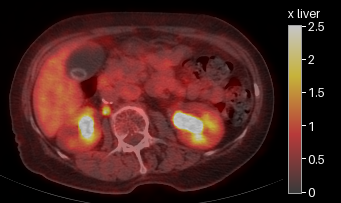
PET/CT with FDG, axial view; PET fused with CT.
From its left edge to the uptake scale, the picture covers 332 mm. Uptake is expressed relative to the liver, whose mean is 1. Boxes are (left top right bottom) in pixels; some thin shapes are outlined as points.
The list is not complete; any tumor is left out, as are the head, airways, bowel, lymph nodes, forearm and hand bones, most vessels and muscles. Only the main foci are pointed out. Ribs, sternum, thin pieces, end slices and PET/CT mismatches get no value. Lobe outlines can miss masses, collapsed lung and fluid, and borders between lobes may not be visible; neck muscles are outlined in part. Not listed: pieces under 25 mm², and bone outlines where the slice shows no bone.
Abdomen.
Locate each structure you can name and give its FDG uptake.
Gallbladder (65 43 103 78): mean uptake 0.2 times the liver's. The left kidney is at (171 103 223 148), mean uptake 1.2 times the liver's. Right kidney, (58 107 100 152), mean uptake 1.1 times the liver's. Liver (33 39 83 137): mean uptake on this slice 1.1 times the whole liver's mean. Pancreas (106 58 138 83): mean uptake 0.6 times the liver's. Stomach: (127 43 144 52). Aorta at (101 91 120 102). Inferior vena cava: (102 84 140 98). The left deep back muscles are at (145 146 193 172), mean uptake 0.4 times the liver's. Right deep back muscles, (80 155 137 178), mean uptake 0.4 times the liver's. Left psoas at (154 113 172 136). Right psoas: (102 121 112 146). Vertebra, outline 124,107 141,109 148,122 147,133 161,140 139,150 140,160 145,168 143,173 140,172 141,166 134,151 119,150 110,153 119,143 113,130 112,115, mean uptake 0.6 times the liver's. The right ribs are at (31 118 39 132) and (58 151 67 158). The left ribs are at (254 84 258 95) and (237 129 246 139) and (205 151 214 154).
On PET there is increased uptake at (173 112 202 140), in or next to the left kidney (peak above 2.5 times the liver's mean, the top of the scale). Increased uptake in or close to the right kidney lies at (79 116 93 138); peak above 2.5 times the liver's mean, the top of the scale.